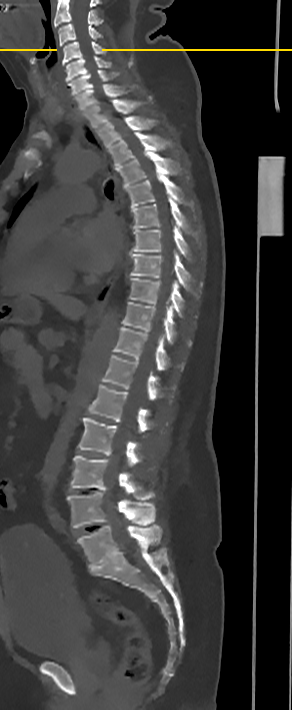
Sagittal CT along the spine; the yellow line, broken over the vertebra, marks the level of the next picture.
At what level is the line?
The slice is at C4.
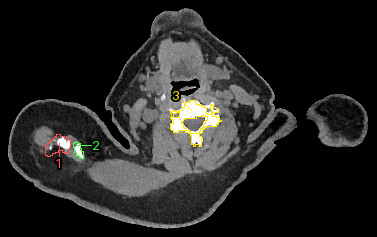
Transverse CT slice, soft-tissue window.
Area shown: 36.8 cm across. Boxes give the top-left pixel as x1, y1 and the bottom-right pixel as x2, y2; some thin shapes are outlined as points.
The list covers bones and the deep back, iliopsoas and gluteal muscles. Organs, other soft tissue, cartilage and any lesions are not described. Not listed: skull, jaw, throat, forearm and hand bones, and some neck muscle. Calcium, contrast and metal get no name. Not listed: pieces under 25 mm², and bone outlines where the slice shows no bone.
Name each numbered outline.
1: right scapula
2: right clavicle
3: C4 vertebra